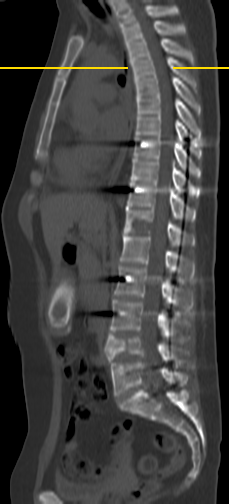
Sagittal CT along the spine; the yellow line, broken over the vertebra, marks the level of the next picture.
The slice is at T5.
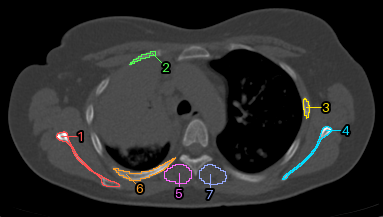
CT, axial slice, bone window.
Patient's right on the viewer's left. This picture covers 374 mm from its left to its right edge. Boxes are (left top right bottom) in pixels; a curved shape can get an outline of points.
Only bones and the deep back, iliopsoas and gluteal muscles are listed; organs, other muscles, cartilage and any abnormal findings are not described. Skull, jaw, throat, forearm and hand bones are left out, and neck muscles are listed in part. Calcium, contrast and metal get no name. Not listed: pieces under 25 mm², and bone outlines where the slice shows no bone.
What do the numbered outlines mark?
1: right scapula
2: right 2nd rib
3: left 4th rib
4: left scapula
5: right deep back muscles
6: right 6th rib
7: left deep back muscles
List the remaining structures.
T5 vertebra: (183 119 208 146) and (179 155 211 174)
Left 2nd rib: (230 44 254 50)
Left 3rd rib: (280 64 295 80)
Left 5th rib: (281 139 299 164)
Left 6th rib: (227 169 262 180)
Right 3rd rib: (96 79 108 95)
Right 4th rib: (87 105 92 123)
Right 5th rib: (92 133 101 155)
Sternum: (178 45 209 59)